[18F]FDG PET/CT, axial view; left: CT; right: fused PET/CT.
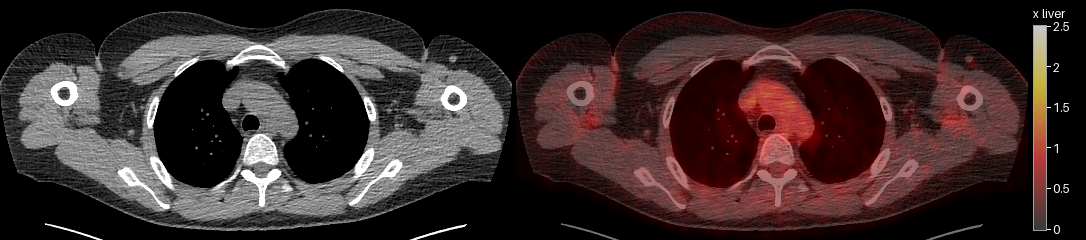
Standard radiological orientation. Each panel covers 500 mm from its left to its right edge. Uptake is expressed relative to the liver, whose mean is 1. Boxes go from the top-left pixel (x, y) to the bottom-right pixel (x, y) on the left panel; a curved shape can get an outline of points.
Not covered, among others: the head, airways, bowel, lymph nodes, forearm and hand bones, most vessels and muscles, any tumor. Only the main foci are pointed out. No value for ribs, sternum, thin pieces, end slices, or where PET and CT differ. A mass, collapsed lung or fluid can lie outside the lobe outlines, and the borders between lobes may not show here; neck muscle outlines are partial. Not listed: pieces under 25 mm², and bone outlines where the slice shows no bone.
Thoracic level.
On this slice:
Left lower lobe: (287, 156) to (349, 182); mean uptake 0.3 times the liver's
Left upper lobe: (284, 60) to (367, 167); mean uptake 0.3 times the liver's
Right upper lobe: (155, 62) to (241, 187); mean uptake 0.3 times the liver's
Aorta: (245, 85) to (294, 132); mean uptake 0.9 times the liver's
Left deep back muscles: (268, 183) to (294, 207); mean uptake 0.5 times the liver's
Right deep back muscles: (226, 183) to (257, 208); mean uptake 0.5 times the liver's
Left humerus: (441, 86) to (466, 110); mean uptake 0.3 times the liver's
Right humerus: (51, 81) to (77, 105); mean uptake 0.2 times the liver's
Left scapula: outline (393, 160) (398, 160) (401, 163) (399, 170) (392, 177) (382, 177) (372, 183) (360, 199) (351, 204) (351, 201)
Right scapula: outline (124, 167) (129, 168) (168, 207) (162, 207) (152, 194) (142, 186) (129, 185) (119, 173)
Sternum: (231, 45) to (283, 65)
Vertebrae (parts of two levels): (243, 134) to (277, 163) and outline (278, 171) (280, 172) (279, 176) (265, 186) (263, 203) (260, 205) (260, 189) (256, 183) (246, 179) (241, 172) (257, 178) (265, 178) and (243, 171) to (253, 174); mean uptake 0.6 times the liver's
Right ribs: (175, 58) to (196, 76) and (147, 98) to (157, 126) and (151, 157) to (173, 188) and (213, 174) to (235, 191)
Left ribs: (320, 57) to (342, 71) and (365, 98) to (374, 120) and (354, 149) to (373, 177)